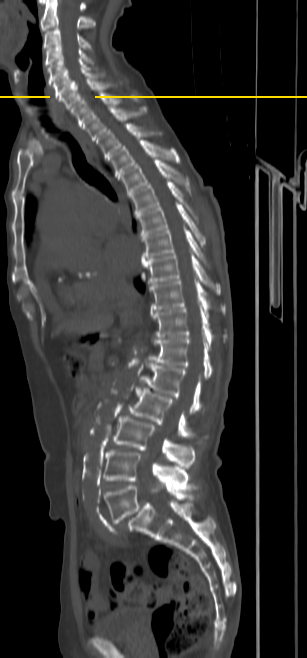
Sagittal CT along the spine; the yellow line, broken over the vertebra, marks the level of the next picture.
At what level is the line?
Level: C7.
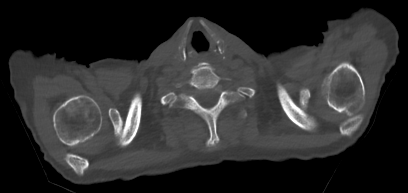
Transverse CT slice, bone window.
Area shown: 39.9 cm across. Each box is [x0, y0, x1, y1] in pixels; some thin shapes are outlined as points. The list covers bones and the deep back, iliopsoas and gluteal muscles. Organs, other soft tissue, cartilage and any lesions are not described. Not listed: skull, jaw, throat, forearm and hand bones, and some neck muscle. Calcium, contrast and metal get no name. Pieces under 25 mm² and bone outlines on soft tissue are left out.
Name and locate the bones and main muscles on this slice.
The part of C6 is at [197, 62, 208, 66]. C7 vertebra at [188, 66, 226, 88] and [174, 83, 181, 87]. The part of T1 is at outline 226,90 238,92 244,99 227,103 217,114 215,130 218,140 211,145 207,144 210,131 204,118 192,109 170,107 174,97 183,94 192,96 208,110. Left 1st rib at [237, 87, 254, 96]. The right 1st rib is at [161, 92, 175, 103]. The left clavicle is at [279, 87, 318, 131]. The right clavicle is at [113, 95, 140, 148]. The left humerus is at [323, 61, 364, 115]. The right humerus is at [54, 95, 101, 146]. Left scapula: [340, 113, 362, 135] and [299, 90, 309, 112]. The right scapula is at [65, 153, 88, 173] and [108, 109, 123, 141]. Left deep back muscles: [219, 113, 241, 141]. Right deep back muscles: [176, 114, 204, 144].